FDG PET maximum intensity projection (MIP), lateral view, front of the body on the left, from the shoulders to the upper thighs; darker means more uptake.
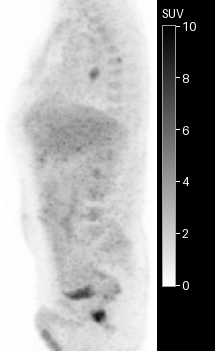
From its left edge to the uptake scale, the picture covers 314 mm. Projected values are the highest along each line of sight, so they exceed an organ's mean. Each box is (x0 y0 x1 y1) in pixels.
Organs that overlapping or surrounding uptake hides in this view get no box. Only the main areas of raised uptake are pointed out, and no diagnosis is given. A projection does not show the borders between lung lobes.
The liver is at (21 102 123 168), projected value about SUV 3.4. Urinary bladder, (58 283 101 306), peak SUV 7.8 in this picture. Kidney region (77 144 120 200): peak SUV 4.4 in this picture.
There is a focus of increased uptake at the level of the chest (peak SUV 5.8 in this picture), at (88 67 99 80). A focus of increased uptake lies at the level of the region below the hip bones, at (42 329 51 341); peak SUV 4.6 in this picture. A focus of increased uptake lies at the level of the region below the hip bones, at (50 340 60 350); peak SUV 4.6 in this picture.
Further areas of uptake project over the abdomen or pelvis at (89 308 106 324); peak SUV 9.6 in this picture.